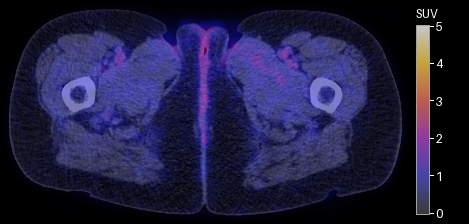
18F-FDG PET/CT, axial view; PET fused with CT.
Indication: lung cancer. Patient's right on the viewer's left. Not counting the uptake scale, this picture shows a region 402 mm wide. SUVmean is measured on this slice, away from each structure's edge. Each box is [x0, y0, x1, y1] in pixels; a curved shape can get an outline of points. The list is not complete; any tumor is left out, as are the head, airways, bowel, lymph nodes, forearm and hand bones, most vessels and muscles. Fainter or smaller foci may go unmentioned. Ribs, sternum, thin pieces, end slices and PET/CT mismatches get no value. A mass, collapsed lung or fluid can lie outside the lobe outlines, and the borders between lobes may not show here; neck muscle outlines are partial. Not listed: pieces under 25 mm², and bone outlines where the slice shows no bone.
Level of the upper thighs, below the pelvic bones.
| Structure | Location | Uptake |
|---|---|---|
| left gluteus maximus | [250, 124, 346, 185] | SUVmean 0.5 |
| right gluteus maximus | [56, 124, 157, 180] | SUVmean 0.5 |
| left femur | [310, 77, 341, 112] | SUVmean 0.8 |
| right femur | [62, 76, 95, 111] | SUVmean 0.8 |